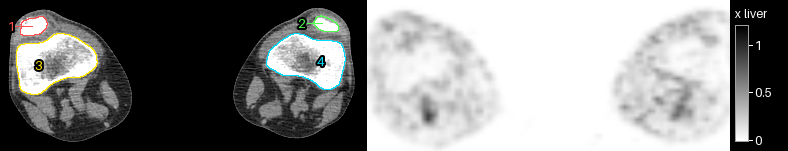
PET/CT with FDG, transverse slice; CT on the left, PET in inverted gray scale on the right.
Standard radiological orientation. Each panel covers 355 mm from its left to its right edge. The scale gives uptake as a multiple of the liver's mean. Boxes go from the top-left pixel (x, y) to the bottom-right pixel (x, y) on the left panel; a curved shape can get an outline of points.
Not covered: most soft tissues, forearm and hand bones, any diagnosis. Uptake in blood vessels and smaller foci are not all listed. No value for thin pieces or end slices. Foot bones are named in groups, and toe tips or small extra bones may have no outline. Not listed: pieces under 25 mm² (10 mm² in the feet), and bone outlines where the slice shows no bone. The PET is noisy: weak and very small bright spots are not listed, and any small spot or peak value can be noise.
Level of the knees.
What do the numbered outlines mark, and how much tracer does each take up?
1: right patella, mean uptake 0.2 times the liver's
2: left patella
3: right femur, mean uptake 0.1 times the liver's
4: left femur, mean uptake 0.1 times the liver's